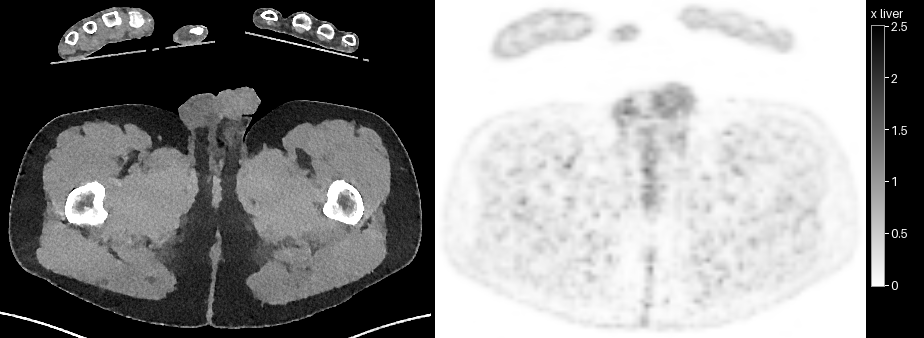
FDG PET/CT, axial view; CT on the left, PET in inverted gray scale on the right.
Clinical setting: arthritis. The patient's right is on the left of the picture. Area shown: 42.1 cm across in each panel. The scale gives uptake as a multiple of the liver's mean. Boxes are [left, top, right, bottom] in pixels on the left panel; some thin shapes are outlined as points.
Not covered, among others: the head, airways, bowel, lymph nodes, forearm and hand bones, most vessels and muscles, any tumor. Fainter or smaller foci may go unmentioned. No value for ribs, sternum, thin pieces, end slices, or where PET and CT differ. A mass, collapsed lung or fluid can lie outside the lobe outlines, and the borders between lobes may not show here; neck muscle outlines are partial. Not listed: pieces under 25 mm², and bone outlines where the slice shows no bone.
Level of the upper thighs, below the pelvic bones.
Left gluteus maximus [253, 227, 382, 300]: mean uptake 0.3 times the liver's. Right gluteus maximus, [43, 225, 170, 297], mean uptake 0.2 times the liver's. Left femur, [324, 180, 363, 223], mean uptake 0.3 times the liver's. Right femur [65, 181, 107, 225]: mean uptake 0.3 times the liver's.